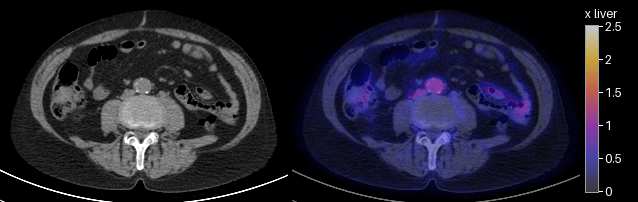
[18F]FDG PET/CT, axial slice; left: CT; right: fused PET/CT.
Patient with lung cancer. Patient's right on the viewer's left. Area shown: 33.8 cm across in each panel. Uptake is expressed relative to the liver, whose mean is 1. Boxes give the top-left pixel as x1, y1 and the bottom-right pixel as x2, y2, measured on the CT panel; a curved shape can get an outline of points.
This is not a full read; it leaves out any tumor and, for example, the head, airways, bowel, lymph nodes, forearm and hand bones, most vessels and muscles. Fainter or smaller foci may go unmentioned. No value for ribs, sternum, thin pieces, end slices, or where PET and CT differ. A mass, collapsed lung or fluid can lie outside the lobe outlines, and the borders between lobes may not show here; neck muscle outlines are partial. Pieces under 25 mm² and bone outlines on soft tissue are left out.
Abdominal level.
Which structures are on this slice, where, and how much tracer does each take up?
[{"structure": "aorta", "location": "x1=134 y1=78 x2=150 y2=92", "uptake": "mean uptake 0.9 times the liver's"}, {"structure": "inferior vena cava", "location": "x1=123 y1=89 x2=133 y2=96"}, {"structure": "left deep back muscles", "location": "x1=147 y1=143 x2=192 y2=176", "uptake": "mean uptake 0.2 times the liver's"}, {"structure": "right deep back muscles", "location": "x1=91 y1=145 x2=134 y2=174", "uptake": "mean uptake 0.3 times the liver's"}, {"structure": "left psoas", "location": "x1=165 y1=99 x2=182 y2=133", "uptake": "mean uptake 0.3 times the liver's"}, {"structure": "right psoas", "location": "x1=101 y1=101 x2=117 y2=132", "uptake": "mean uptake 0.3 times the liver's"}, {"structure": "vertebrae (parts of two levels)", "location": "x1=124 y1=132 x2=131 y2=142 and x1=150 y1=132 x2=158 y2=142 and outline 149,136 153,138 153,142 145,148 142,167 139,169 136,162 137,151 127,141 130,137 134,137 139,144 142,144"}]